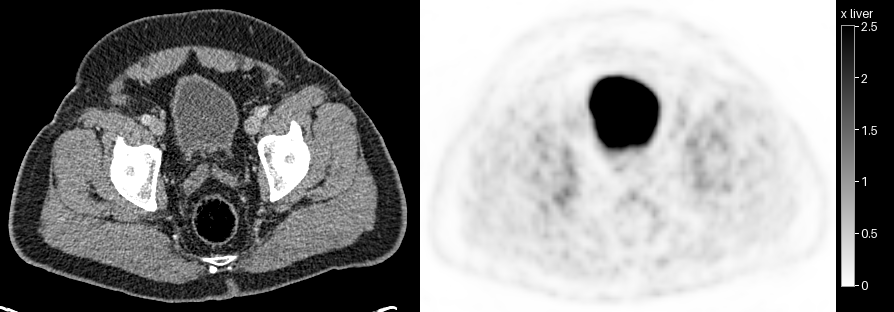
PET/CT with FDG, transverse slice; CT on the left, PET in inverted gray scale on the right.
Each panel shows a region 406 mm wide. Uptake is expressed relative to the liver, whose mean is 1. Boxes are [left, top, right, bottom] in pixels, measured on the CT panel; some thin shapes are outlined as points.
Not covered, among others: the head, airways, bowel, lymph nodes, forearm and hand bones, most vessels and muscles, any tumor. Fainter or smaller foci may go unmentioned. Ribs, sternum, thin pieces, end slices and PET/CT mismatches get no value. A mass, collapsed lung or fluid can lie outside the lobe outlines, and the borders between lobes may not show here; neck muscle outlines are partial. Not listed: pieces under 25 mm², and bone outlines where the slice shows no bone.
Pelvic level.
Urinary bladder, [173, 77, 237, 152], peak above 2.5 times the liver's mean, the top of the scale. The left external iliac or femoral artery is at [256, 106, 268, 117]. Right external iliac or femoral artery at [141, 114, 151, 124]. Left external iliac or femoral vein [245, 114, 260, 133]: mean uptake 0.3 times the liver's. The right external iliac or femoral vein is at [150, 118, 164, 134]. The left gluteus maximus is at [245, 177, 374, 270], mean uptake 0.3 times the liver's. Right gluteus maximus, [44, 202, 195, 281], mean uptake 0.3 times the liver's. The left gluteus medius is at [313, 122, 365, 201], mean uptake 0.3 times the liver's. Right gluteus medius, [53, 149, 98, 214], mean uptake 0.3 times the liver's. The left gluteus minimus is at [302, 120, 328, 191], mean uptake 0.3 times the liver's. Right gluteus minimus outline 93,157 112,187 123,197 124,204 102,196 92,184 88,172: mean uptake 0.4 times the liver's. Left iliopsoas [264, 92, 311, 131]: mean uptake 0.4 times the liver's. Right iliopsoas, [101, 114, 149, 144], mean uptake 0.4 times the liver's. The left ilium and acetabulum are at [258, 122, 309, 201], mean uptake 0.6 times the liver's. The right ilium and acetabulum are at [112, 137, 160, 210], mean uptake 0.7 times the liver's. Sacrum: [202, 255, 235, 271].